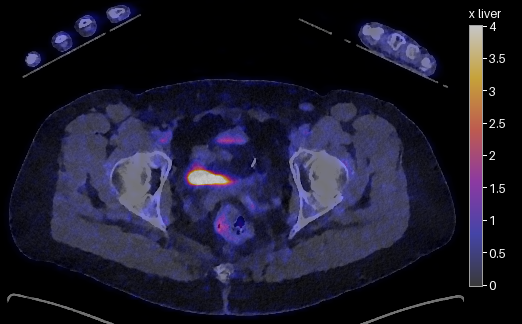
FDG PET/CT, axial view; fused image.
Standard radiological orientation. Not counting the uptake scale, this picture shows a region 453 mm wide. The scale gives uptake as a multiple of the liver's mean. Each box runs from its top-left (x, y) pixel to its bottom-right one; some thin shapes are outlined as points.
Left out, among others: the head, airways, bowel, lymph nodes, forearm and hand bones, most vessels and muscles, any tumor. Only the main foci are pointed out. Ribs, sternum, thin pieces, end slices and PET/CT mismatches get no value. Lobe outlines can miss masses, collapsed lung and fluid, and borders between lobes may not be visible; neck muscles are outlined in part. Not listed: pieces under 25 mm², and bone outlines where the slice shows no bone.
The slice passes through the pelvis.
Outlined structures:
- Urinary bladder: (189, 171) to (256, 191) and (217, 129) to (248, 144); peak above 4 times the liver's mean, the top of the scale
- Left external iliac or femoral artery: (300, 124) to (309, 132)
- Right external iliac or femoral artery: (151, 127) to (159, 135)
- Left external iliac or femoral vein: (290, 130) to (301, 145)
- Right external iliac or femoral vein: (159, 132) to (170, 145)
- Left gluteus maximus: outline (399, 193) (406, 199) (406, 223) (390, 242) (346, 262) (303, 272) (289, 279) (265, 280) (254, 272) (254, 264) (302, 241) (331, 230) (362, 226) (387, 209); mean uptake 0.2 times the liver's
- Right gluteus maximus: outline (63, 195) (70, 211) (80, 218) (176, 250) (195, 263) (196, 274) (190, 279) (176, 279) (65, 242) (54, 231) (54, 216); mean uptake 0.2 times the liver's
- Left gluteus medius: (354, 147) to (398, 222); mean uptake 0.3 times the liver's
- Right gluteus medius: (62, 141) to (95, 214); mean uptake 0.3 times the liver's
- Left gluteus minimus: (342, 136) to (369, 211); mean uptake 0.3 times the liver's
- Right gluteus minimus: (89, 169) to (118, 208); mean uptake 0.3 times the liver's
- Left iliopsoas: (302, 116) to (341, 149); mean uptake 0.4 times the liver's
- Right iliopsoas: (119, 118) to (155, 148); mean uptake 0.3 times the liver's
- Left hip bone around the acetabulum: (290, 147) to (342, 235); mean uptake 0.3 times the liver's
- Right hip bone around the acetabulum: (120, 150) to (172, 231); mean uptake 0.4 times the liver's
- Coccyx or lowest sacrum: (217, 264) to (230, 282)
- Left femur: (309, 155) to (349, 197); mean uptake 0.1 times the liver's
- Right femur: (109, 155) to (150, 199); mean uptake 0.1 times the liver's
Increased uptake in or close to the urinary bladder lies at (187, 168) to (231, 184); peak above 4 times the liver's mean, the top of the scale.